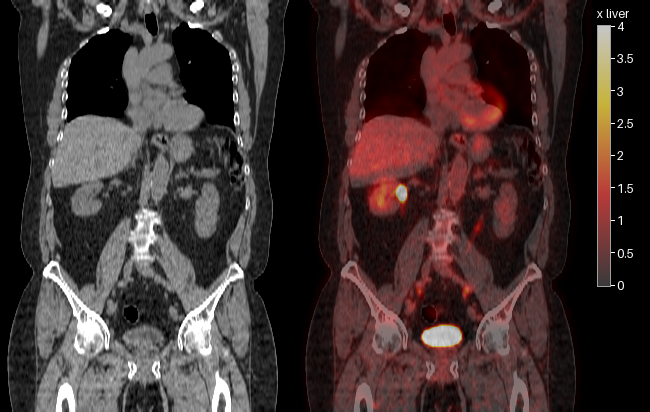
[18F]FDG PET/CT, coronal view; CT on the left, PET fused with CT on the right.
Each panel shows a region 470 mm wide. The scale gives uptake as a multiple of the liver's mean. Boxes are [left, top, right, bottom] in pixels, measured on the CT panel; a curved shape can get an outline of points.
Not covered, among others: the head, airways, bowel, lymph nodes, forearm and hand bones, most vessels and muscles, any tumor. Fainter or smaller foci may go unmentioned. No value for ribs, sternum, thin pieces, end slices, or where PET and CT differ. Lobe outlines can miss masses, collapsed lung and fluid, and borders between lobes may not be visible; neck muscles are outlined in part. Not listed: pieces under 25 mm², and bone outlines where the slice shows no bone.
The plane lies in the middle of the trunk.
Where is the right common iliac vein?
At [123, 259, 132, 280].
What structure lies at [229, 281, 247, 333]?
Left gluteus medius, about 0.3 x liver.
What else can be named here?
Left pubis: [151, 362, 159, 377]
Bladder: [123, 328, 162, 345]; peak above the display maximum of 4 x liver
Right gluteus minimus: [54, 284, 69, 336]; about 0.4 x liver
Right ribs: [98, 28, 107, 33] and [80, 41, 87, 46] and [64, 59, 69, 65] and [61, 72, 66, 77] and [62, 81, 66, 86] and [62, 94, 66, 102] and [61, 109, 66, 118] and [57, 131, 62, 139] and [50, 159, 52, 168]
Left adrenal: [175, 169, 187, 177]
Upper lobe of the right lung: [69, 31, 130, 83]; about 0.2 x liver
Left iliac artery: [157, 275, 172, 289]
Right iliopsoas muscle: outline 121,222 126,222 127,225 123,261 114,286 107,293 98,314 94,314 81,299 75,296 73,290 68,286 66,278 76,284 77,287 95,286 102,253 111,234 and [72, 362, 80, 380]; about 0.4 x liver
Right adrenal: [127, 156, 136, 168]
Left clavicle: [191, 0, 202, 11]
Left femur: [184, 328, 211, 355] and [211, 371, 230, 411]; about 0.2 x liver
Pulmonary artery: [146, 66, 170, 83]; about 0.8 x liver
Right kidney: [71, 181, 101, 214]; about 1.4 x liver
Right iliac bone and acetabulum: outline 50,262 57,262 62,280 82,305 86,306 90,312 95,312 104,321 109,334 108,349 105,349 105,340 98,336 97,333 92,333 91,330 79,330 78,318 73,314 67,293 64,292 59,283 56,283 51,277 45,277 43,274 44,268; about 0.6 x liver
Left external iliac vein: [170, 306, 179, 320]
Left ventricle: [163, 103, 194, 127]; about 1.2 x liver
Pancreas: [198, 169, 219, 177]
Left ribs: [189, 22, 201, 27] and [230, 50, 234, 58] and [233, 66, 237, 71] and [233, 75, 237, 83] and [233, 94, 237, 102] and [234, 112, 238, 124] and [238, 137, 242, 146] and [245, 165, 248, 174] and [246, 200, 249, 208]
Left gluteus minimus: [216, 290, 230, 336]; about 0.3 x liver
Vertebrae (parts of three levels): [148, 212, 156, 214] and [132, 215, 158, 236] and [129, 237, 152, 258]
Right clavicle: [97, 3, 110, 15]
Left iliac vein: [137, 265, 153, 277]; about 0.7 x liver
Lower lobe of the right lung: [68, 115, 74, 121]
Middle lobe of the right lung: [67, 81, 127, 114]; about 0.3 x liver
Left kidney: [195, 184, 219, 236]
Right femur: [74, 325, 102, 355] and [56, 384, 74, 411]; about 0.3 x liver
Aorta: [151, 156, 169, 202] and [139, 44, 172, 71] and [147, 87, 150, 93]; about 0.8 x liver
Upper lobe of the left lung: [173, 22, 232, 127]; about 0.2 x liver
Right pubis: [128, 362, 136, 377]
Stomach with its contents: [170, 134, 192, 161]; about 0.9 x liver
Liver: [53, 115, 134, 186]; here 1.0 times the whole liver's mean
Left atrium: [154, 100, 172, 121] and [146, 103, 150, 108]
Left iliopsoas muscle: outline 166,237 171,243 174,243 177,252 191,265 195,287 209,287 226,268 226,277 221,286 215,292 212,292 211,296 204,299 197,308 193,308 192,311 185,311 178,293 168,280 162,258 162,247 and [209, 368, 213, 377]; about 0.3 x liver
IVC: [133, 122, 150, 152]
Heart muscle: outline 176,100 188,100 189,103 199,106 202,118 196,127 192,127 191,130 183,130 182,133 173,133 172,130 165,130 162,122 165,125 169,125 170,128 182,128 183,125 188,125 195,118 195,112 191,108 188,108 187,105 181,105
Right gluteus medius: [36, 281, 56, 342]; about 0.5 x liver
Right iliac artery: [118, 281, 125, 286] and [108, 300, 112, 305]
Right atrium: [129, 97, 150, 124]; about 0.6 x liver
Right iliac vein: [107, 306, 115, 314]
Left iliac bone and acetabulum: outline 230,265 238,265 242,272 242,277 230,280 220,293 213,309 210,327 196,327 191,333 187,333 184,339 181,340 182,349 179,349 178,334 186,315 202,306 205,300 212,297 213,293 225,283; about 0.5 x liver
Increased uptake in or close to the right kidney lies at [81, 194, 84, 205] and [97, 184, 109, 202]; highest among them: peak above the display maximum of 4 x liver.
Further areas of uptake in the abdomen or pelvis: [167, 290, 169, 292]; up to 2.0 x liver.